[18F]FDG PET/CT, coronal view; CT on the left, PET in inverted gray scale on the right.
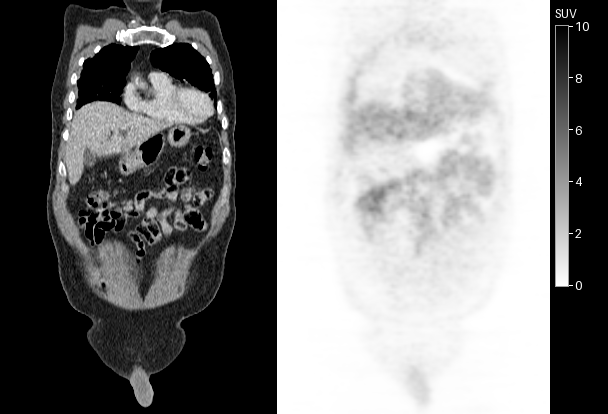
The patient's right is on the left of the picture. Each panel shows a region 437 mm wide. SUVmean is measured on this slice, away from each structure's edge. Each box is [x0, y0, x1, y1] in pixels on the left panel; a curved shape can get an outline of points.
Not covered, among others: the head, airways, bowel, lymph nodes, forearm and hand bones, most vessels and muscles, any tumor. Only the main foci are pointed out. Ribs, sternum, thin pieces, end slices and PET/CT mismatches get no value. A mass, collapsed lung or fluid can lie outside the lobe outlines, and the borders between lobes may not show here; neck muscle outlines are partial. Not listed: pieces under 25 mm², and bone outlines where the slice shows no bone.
The plane lies in the front part of the trunk.
Outlined structures:
Gallbladder: [83, 148, 94, 164]; mean SUV 0.8
Liver: [65, 101, 168, 184]; mean SUV 2.4
Middle lobe of the right lung: [77, 81, 125, 108]; mean SUV 0.9
Upper lobe of the left lung: [151, 45, 215, 106]; mean SUV 0.6
Upper lobe of the right lung: [79, 45, 137, 81]; mean SUV 0.7
Stomach with its contents: [119, 126, 189, 173]; mean SUV 0.6
Heart muscle: [168, 88, 212, 121]; mean SUV 2.0
Right atrium: [121, 84, 141, 110]; mean SUV 1.9
Left ventricle: [182, 94, 207, 115]; mean SUV 2.2
Right ventricle: [140, 79, 196, 123]; mean SUV 2.4
Aorta: [140, 84, 143, 87]
Portal or splenic vein: [121, 127, 125, 128]
Pulmonary artery: [149, 73, 165, 80]; mean SUV 1.9
Sternum: [130, 26, 164, 46]
Right ribs: [117, 32, 120, 38] and [94, 47, 99, 53] and [79, 58, 83, 65] and [71, 75, 76, 83] and [69, 92, 73, 102] and [67, 109, 71, 119] and [63, 131, 67, 139] and [60, 163, 65, 175]
Left ribs: [168, 36, 173, 44] and [192, 43, 196, 50] and [206, 56, 210, 63] and [214, 73, 218, 83] and [217, 101, 220, 113] and [222, 118, 226, 128] and [223, 148, 228, 160]
Further areas of uptake in the abdomen or pelvis: [92, 187, 107, 203], [91, 206, 102, 211] and [112, 185, 115, 186]; brightest of these: SUV up to 5.1 here.